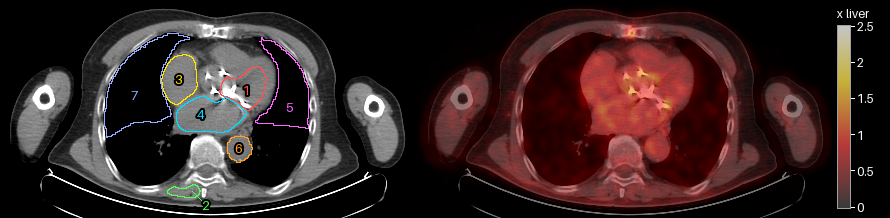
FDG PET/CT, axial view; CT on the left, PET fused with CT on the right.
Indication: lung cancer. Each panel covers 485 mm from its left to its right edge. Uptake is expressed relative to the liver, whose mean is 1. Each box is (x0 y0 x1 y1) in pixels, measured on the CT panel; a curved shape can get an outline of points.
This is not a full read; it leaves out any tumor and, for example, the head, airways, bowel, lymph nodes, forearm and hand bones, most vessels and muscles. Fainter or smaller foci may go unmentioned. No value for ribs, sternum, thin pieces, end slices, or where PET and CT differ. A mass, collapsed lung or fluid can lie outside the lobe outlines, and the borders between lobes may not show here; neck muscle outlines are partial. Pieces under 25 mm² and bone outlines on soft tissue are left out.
The slice passes through the chest.
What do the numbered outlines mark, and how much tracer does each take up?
1: left ventricle, mean uptake 0.9 times the liver's
2: right deep back muscles, mean uptake 0.4 times the liver's
3: right atrium, mean uptake 0.8 times the liver's
4: left atrium, mean uptake 0.9 times the liver's
5: left upper lobe, mean uptake 0.3 times the liver's
6: aorta, mean uptake 0.8 times the liver's
7: right middle lobe, mean uptake 0.3 times the liver's
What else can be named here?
Left lower lobe: (232 123 307 186); mean uptake 0.3 times the liver's
Right lower lobe: (107 115 194 184); mean uptake 0.3 times the liver's
Myocardium: outline 253,57 263,57 271,61 277,74 271,102 264,110 254,114 249,111 259,102 266,89 267,77 264,70 259,65 253,65 237,77 226,75 228,69; mean uptake 0.8 times the liver's
Right ventricle: (202 43 249 70); mean uptake 0.7 times the liver's
Left deep back muscles: (208 186 250 199); mean uptake 0.5 times the liver's
Left humerus: (364 95 383 117); mean uptake 0.2 times the liver's
Right humerus: (33 85 54 109); mean uptake 0.2 times the liver's
Sternum: (202 25 227 37)
Vertebrae (parts of two levels): (190 137 222 168) and (184 174 224 185) and (202 188 205 196)
Right ribs: (131 34 154 51) and (106 67 116 82) and (98 98 103 114) and (99 126 104 145) and (106 157 118 178) and (139 186 159 191)
Left ribs: (278 39 295 57) and (304 72 312 87) and (309 98 315 111) and (309 120 315 134) and (301 144 309 165) and (222 163 233 179) and (267 181 290 194)